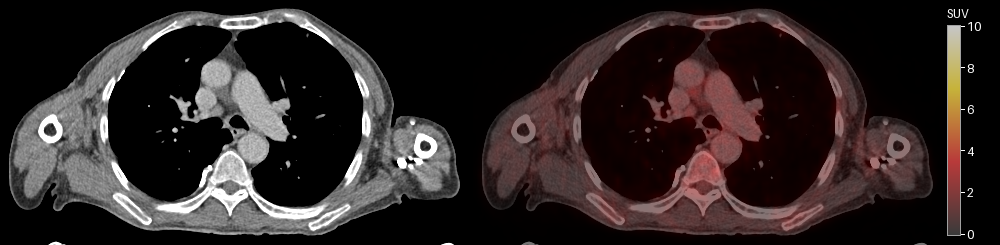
FDG PET/CT, axial slice; left: CT; right: fused PET/CT.
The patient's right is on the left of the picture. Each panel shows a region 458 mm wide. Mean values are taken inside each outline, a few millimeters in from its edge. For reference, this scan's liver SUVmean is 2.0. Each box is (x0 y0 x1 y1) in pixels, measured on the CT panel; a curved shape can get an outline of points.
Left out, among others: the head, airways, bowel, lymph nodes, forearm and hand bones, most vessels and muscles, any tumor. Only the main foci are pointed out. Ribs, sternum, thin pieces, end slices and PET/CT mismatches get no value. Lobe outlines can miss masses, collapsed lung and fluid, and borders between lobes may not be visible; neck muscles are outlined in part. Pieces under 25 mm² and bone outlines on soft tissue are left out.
Chest.
[{"structure": "left lower lobe", "location": "(252 141 353 204)", "uptake": "SUVmean 0.5, well below the liver"}, {"structure": "right lower lobe", "location": "(120 129 231 200)", "uptake": "SUVmean 0.5, well below the liver"}, {"structure": "left upper lobe", "location": "(235 22 362 152)", "uptake": "SUVmean 0.4, well below the liver"}, {"structure": "right upper lobe", "location": "(109 25 230 158)", "uptake": "SUVmean 0.4, well below the liver"}, {"structure": "aorta", "location": "(238 132 268 163) and (201 59 230 86)", "uptake": "SUVmean 1.4, below the liver"}, {"structure": "pulmonary artery", "location": "(232 72 285 138)", "uptake": "SUVmean 1.5, below the liver"}, {"structure": "left deep back muscles", "location": "(234 203 265 225)", "uptake": "SUVmean 0.8"}, {"structure": "right deep back muscles", "location": "(195 201 225 222)", "uptake": "SUVmean 0.9"}, {"structure": "left humerus", "location": "(414 133 436 159)", "uptake": "SUVmean 0.6"}, {"structure": "right humerus", "location": "(39 114 61 142)", "uptake": "SUVmean 0.7"}, {"structure": "left scapula", "location": "outline 344,205 348,205 348,208 334,219 315,229 310,228 310,222 324,213"}, {"structure": "right scapula", "location": "outline 116,193 126,196 150,217 150,222 143,223 128,211 114,198", "uptake": "SUVmean 1.2"}, {"structure": "sternum", "location": "(221 17 261 28)"}, {"structure": "vertebrae (parts of two levels)", "location": "(212 152 248 185) and (215 189 224 192) and (212 192 247 214)", "uptake": "SUVmean 2.0"}, {"structure": "right ribs", "location": "(143 21 177 49) and (103 78 114 100) and (101 118 107 141) and (112 164 128 189) and outline 213,184 209,195 188,211 158,208 193,199"}, {"structure": "left ribs", "location": "(301 22 331 45) and (355 73 368 97) and (362 113 368 135) and (345 155 361 185) and outline 248,181 258,196 274,206 292,210 322,208 308,217 272,215 263,210 249,194 246,188"}]